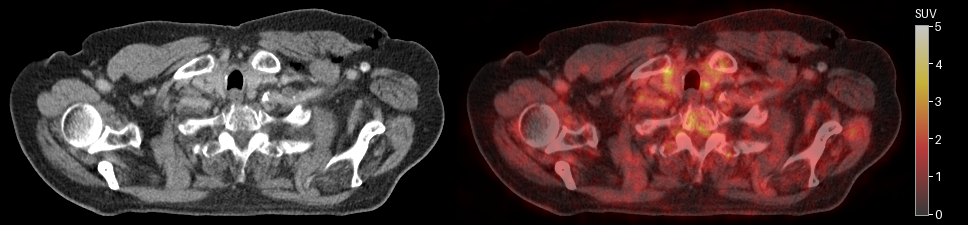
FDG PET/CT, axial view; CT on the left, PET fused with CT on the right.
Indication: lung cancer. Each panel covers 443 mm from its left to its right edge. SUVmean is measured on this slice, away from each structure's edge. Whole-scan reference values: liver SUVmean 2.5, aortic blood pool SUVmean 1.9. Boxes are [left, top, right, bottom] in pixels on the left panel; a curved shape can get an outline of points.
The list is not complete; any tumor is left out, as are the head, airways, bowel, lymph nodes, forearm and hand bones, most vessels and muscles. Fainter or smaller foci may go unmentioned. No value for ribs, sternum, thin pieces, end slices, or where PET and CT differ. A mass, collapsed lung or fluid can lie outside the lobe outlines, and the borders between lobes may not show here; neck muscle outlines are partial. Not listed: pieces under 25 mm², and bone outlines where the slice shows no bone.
Level of the thoracic inlet.
| Structure | Location | Uptake |
|---|---|---|
| left thyroid lobe | [233, 65, 260, 90] | - |
| right thyroid lobe | [208, 66, 232, 95] | SUVmean 1.8, below the liver |
| left deep back muscles | [247, 154, 278, 182] | SUVmean 1.0 |
| right deep back muscles | [202, 153, 234, 181] | SUVmean 1.0 |
| left clavicle | [252, 52, 280, 72] | SUVmean 2.1 |
| right clavicle | [173, 56, 213, 80] | SUVmean 1.3 |
| right humerus | [61, 103, 103, 148] | SUVmean 0.6 |
| left scapula | outline 373,120 379,121 384,130 369,140 357,166 360,184 352,186 353,166 347,159 337,160 324,169 334,156 349,149 362,128 | SUVmean 1.0 |
| right scapula | [86, 124, 139, 154] and [98, 158, 118, 189] | SUVmean 1.0 |
| vertebrae (parts of two levels) | [226, 106, 260, 130] and [204, 133, 232, 156] and [253, 134, 281, 156] and outline 252,139 257,140 258,145 246,159 243,166 245,178 239,181 241,166 224,140 230,142 232,140 235,147 243,151 | SUVmean 2.1 |
| right ribs | [179, 119, 216, 133] and [194, 145, 200, 152] | - |
| left ribs | [284, 106, 309, 125] and [279, 142, 309, 152] | - |